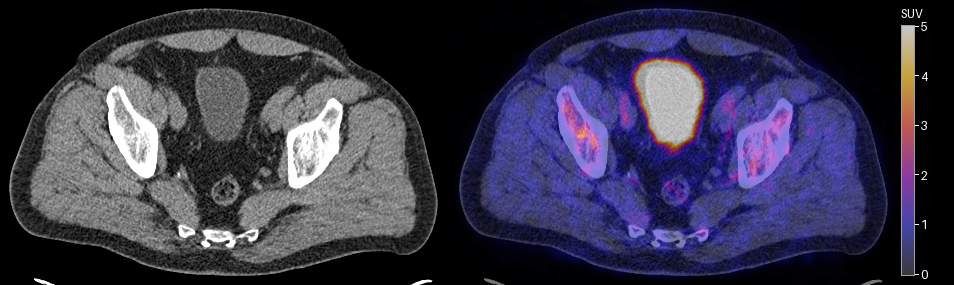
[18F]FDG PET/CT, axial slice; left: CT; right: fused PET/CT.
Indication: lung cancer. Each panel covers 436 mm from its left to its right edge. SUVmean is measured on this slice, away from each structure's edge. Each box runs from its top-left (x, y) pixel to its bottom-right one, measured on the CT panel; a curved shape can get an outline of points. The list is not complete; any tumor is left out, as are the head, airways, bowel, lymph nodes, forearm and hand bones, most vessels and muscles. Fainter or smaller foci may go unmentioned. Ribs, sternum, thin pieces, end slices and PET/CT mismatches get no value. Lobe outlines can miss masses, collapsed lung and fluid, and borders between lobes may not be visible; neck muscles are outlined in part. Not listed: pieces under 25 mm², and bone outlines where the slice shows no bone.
Pelvic level.
The urinary bladder is at (198, 68) to (246, 102), peak over SUV 5, where the scale ends. Left external iliac artery (262, 85) to (295, 117): SUVmean about 1.3. The right external iliac artery is at (169, 90) to (180, 109). Left external iliac vein: (267, 108) to (281, 131). Right external iliac vein (170, 104) to (186, 127): SUVmean about 1.6. The left gluteus maximus is at (249, 190) to (411, 258), SUVmean about 0.6. The right gluteus maximus is at (35, 167) to (175, 251), SUVmean about 0.6. Left gluteus medius, (315, 112) to (406, 203), SUVmean about 0.8. Right gluteus medius (44, 98) to (106, 187): SUVmean about 0.8. Left gluteus minimus (323, 107) to (368, 181): SUVmean about 1.0. The right gluteus minimus is at outline (84, 90) (97, 95) (104, 131) (123, 156) (126, 169) (105, 157) (84, 131) (79, 121) (79, 95), SUVmean about 0.9. Left iliopsoas, (284, 79) to (358, 123), SUVmean about 0.8. The right iliopsoas is at (96, 68) to (165, 123), SUVmean about 0.9. The left ilium is at (287, 99) to (342, 187), SUVmean about 1.6. The right ilium is at (107, 87) to (157, 177), SUVmean about 1.7. The sacrum is at (201, 229) to (257, 246) and (178, 225) to (194, 237), SUVmean about 1.0.
Increased uptake in or close to the urinary bladder lies at (186, 60) to (252, 145); peak over SUV 5, where the scale ends.